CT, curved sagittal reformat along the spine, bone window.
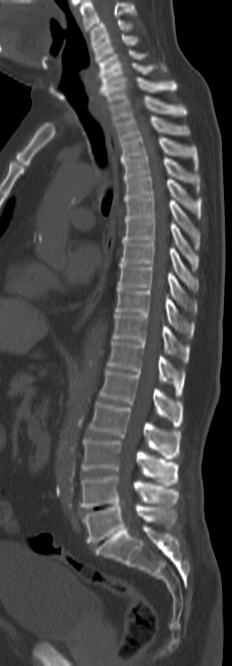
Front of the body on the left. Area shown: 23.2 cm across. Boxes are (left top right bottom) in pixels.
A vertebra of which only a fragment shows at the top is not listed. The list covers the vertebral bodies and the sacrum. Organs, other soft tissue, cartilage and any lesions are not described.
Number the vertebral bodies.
Vertebral levels from the top down:
- C2: (81 0 97 29) (only partly shown)
- C3: (92 25 107 40)
- C4: (95 42 111 57)
- C5: (100 57 117 71)
- C6: (102 70 124 86)
- C7: (106 87 125 99)
- T1: (111 102 131 118)
- T2: (117 121 136 137)
- T3: (123 139 143 155)
- T4: (125 159 147 176)
- T5: (126 177 152 197)
- T6: (126 198 153 218)
- T7: (126 222 153 239)
- T8: (123 243 153 263)
- T9: (120 267 152 287)
- T10: (117 291 149 314)
- T11: (114 315 146 338)
- T12: (109 342 143 368)
- L1: (102 372 136 401)
- L2: (92 404 130 434)
- L3: (84 439 121 467)
- L4: (83 477 117 506)
- L5: (85 507 121 542)
- Sacrum and coccyx: (96 525 189 656)